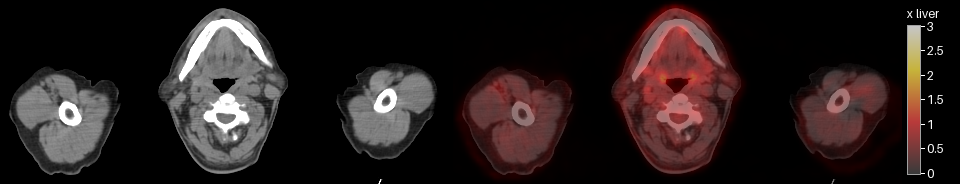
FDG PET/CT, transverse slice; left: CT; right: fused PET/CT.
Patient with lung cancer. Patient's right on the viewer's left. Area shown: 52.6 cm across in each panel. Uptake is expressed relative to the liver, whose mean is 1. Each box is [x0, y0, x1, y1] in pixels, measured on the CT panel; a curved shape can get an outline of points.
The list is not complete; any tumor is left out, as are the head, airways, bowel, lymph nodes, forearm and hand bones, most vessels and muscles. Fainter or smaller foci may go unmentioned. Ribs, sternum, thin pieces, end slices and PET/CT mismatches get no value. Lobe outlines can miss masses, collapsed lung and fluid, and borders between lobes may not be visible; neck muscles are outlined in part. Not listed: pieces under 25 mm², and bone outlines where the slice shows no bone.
Level of the upper cervical spine.
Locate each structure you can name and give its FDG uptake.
Outlined structures:
Left humerus: [375, 88, 397, 111]; mean uptake 0.4 times the liver's
Right humerus: [58, 101, 80, 124]; mean uptake 0.3 times the liver's
Cervical vertebrae (parts of two levels): [220, 94, 233, 102] and [204, 101, 247, 131]